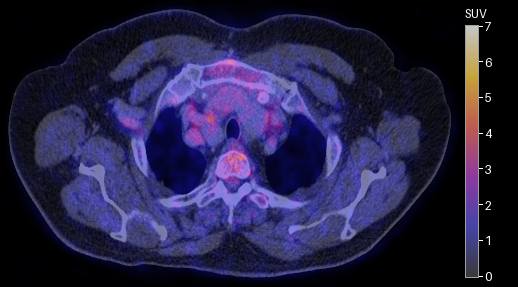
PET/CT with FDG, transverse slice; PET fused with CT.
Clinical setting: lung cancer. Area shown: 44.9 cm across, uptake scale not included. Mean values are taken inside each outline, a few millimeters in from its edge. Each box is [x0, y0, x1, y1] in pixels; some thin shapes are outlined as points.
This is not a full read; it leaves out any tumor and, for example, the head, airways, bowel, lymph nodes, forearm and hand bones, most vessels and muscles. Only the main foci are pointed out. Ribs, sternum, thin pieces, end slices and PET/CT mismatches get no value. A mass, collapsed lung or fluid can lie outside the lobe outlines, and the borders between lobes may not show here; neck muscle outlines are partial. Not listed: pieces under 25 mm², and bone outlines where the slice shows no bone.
The slice passes through the thoracic inlet.
Upper lobe of the left lung, [266, 115, 324, 193], mean SUV 0.7. Upper lobe of the right lung, [146, 111, 204, 193], mean SUV 0.8. Left paraspinal muscles, [237, 202, 267, 228], mean SUV 1.4. The right paraspinal muscles are at [191, 202, 225, 233], mean SUV 1.2. Left clavicle: [258, 92, 268, 102]. Left scapula, outline 381,168 384,168 385,175 368,185 348,219 354,231 351,237 341,238 345,220 336,213 329,214 313,226 290,232 293,226 307,226 319,221 324,214 347,207 360,190 362,172 376,173, mean SUV 0.8. The right scapula is at outline 81,164 102,166 107,197 127,215 136,209 151,215 158,225 164,226 165,239 160,239 146,216 144,220 135,214 127,223 126,239 113,237 111,234 121,229 122,219 104,199 99,182 80,172, mean SUV 0.8. Sternum: [196, 58, 263, 89]. Vertebrae (parts of two levels), [216, 151, 249, 177] and [197, 181, 225, 207] and [239, 183, 250, 190] and [223, 189, 250, 222] and [251, 194, 267, 208], mean SUV 2.7. Right ribs at outline 182,71 184,71 181,77 175,83 179,94 178,104 165,104 156,114 157,101 163,89 and [133, 138, 147, 174] and outline 211,172 214,178 212,185 195,202 165,205 160,201 189,194 203,184. Left ribs at outline 277,78 295,83 296,91 310,117 302,111 293,111 289,108 286,99 283,98 285,88 and [327, 137, 339, 176] and outline 251,178 260,187 291,202 301,203 301,205 296,207 270,205 268,199 254,189.